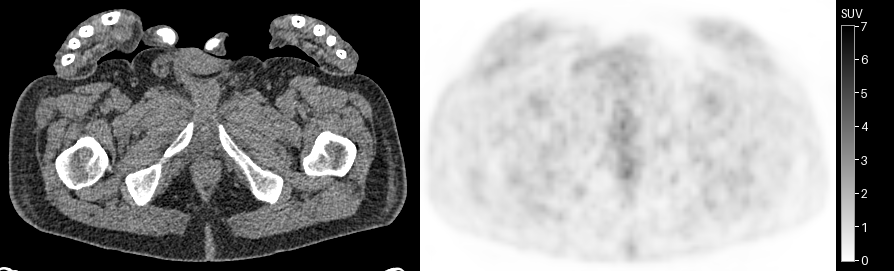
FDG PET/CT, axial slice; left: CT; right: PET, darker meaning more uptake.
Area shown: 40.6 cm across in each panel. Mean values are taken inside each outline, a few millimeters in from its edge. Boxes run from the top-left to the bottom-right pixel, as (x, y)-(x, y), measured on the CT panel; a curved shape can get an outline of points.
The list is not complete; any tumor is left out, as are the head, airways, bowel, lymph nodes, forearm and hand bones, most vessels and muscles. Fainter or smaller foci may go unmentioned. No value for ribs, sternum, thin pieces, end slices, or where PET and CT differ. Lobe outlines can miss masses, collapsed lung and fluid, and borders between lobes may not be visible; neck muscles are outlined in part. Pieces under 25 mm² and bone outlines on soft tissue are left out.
The slice passes through the pelvis.
Outlined structures:
- Left gluteus maximus: (231, 184)-(358, 237); SUVmean 0.9
- Right gluteus maximus: (51, 192)-(186, 234); SUVmean 0.8
- Right iliopsoas: (88, 119)-(107, 138); SUVmean 1.1
- Left inferior pubic (ischiopubic) ramus and ischium: outline (218, 125) (253, 164) (280, 176) (280, 194) (274, 203) (253, 194) (247, 179) (222, 146); SUVmean 0.8
- Right inferior pubic (ischiopubic) ramus and ischium: outline (190, 122) (192, 132) (186, 146) (161, 164) (160, 177) (149, 200) (144, 204) (136, 203) (125, 179) (131, 173) (158, 164); SUVmean 1.0
- Left femur: (304, 131)-(355, 175); SUVmean 1.0
- Right femur: (56, 136)-(110, 189); SUVmean 0.8